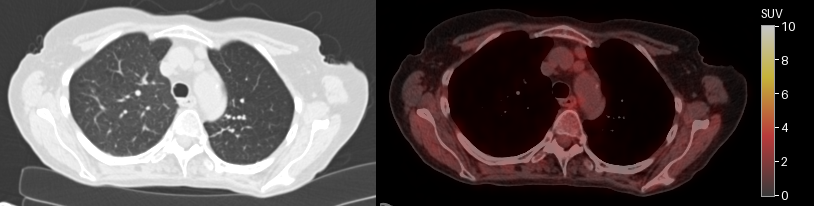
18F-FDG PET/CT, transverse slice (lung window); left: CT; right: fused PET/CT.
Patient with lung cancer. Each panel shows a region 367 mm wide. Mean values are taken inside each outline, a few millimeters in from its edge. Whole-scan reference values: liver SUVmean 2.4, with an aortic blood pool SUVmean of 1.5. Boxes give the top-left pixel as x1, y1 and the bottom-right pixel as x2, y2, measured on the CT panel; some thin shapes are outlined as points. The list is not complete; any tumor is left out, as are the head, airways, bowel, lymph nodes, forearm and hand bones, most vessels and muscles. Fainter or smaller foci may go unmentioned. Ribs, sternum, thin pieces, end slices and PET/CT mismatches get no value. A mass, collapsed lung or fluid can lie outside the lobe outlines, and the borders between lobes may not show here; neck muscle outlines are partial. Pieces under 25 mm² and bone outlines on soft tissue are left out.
Chest.
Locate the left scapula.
Outline 315,120 327,120 328,124 313,134 306,152 290,166 288,174 292,180 262,189 302,154 310,140.
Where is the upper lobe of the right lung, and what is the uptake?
At x1=68 y1=32 x2=178 y2=156; mean SUV 0.4, well below the liver.
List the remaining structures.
Right scapula: outline 42,108 49,111 58,136 77,156 93,178 80,174 81,166 78,160 60,143 53,125 37,113
Left ribs: x1=255 y1=43 x2=277 y2=70 and x1=295 y1=97 x2=300 y2=111 and x1=287 y1=125 x2=297 y2=144 and outline 203,135 206,147 224,163 247,166 264,160 272,161 252,173 217,170 200,143
Left paraspinal muscles: x1=188 y1=159 x2=214 y2=176; mean SUV 0.9
Right paraspinal muscles: x1=147 y1=157 x2=178 y2=175; mean SUV 1.1
Sternum: x1=160 y1=25 x2=210 y2=43
Upper lobe of the left lung: x1=204 y1=40 x2=294 y2=164; mean SUV 0.3, well below the liver
Aorta: x1=196 y1=77 x2=217 y2=105
Right ribs: x1=96 y1=32 x2=120 y2=50 and x1=62 y1=69 x2=72 y2=85 and x1=61 y1=102 x2=69 y2=116 and outline 168,132 171,133 168,141 150,159 126,164 101,161 88,152 78,136 81,134 107,156 134,157 156,146
Vertebrae (parts of two levels): x1=171 y1=110 x2=202 y2=138 and x1=151 y1=141 x2=181 y2=161 and x1=189 y1=145 x2=199 y2=150 and outline 169,147 183,151 196,151 201,148 201,152 192,155 185,162 185,173 183,173 176,154 166,152 166,148 and x1=205 y1=161 x2=211 y2=169; mean SUV 1.9